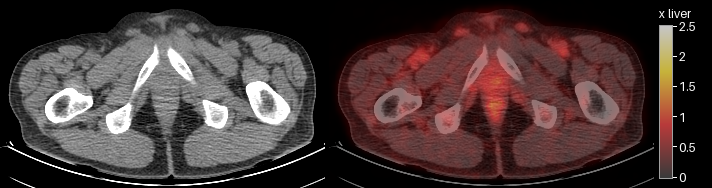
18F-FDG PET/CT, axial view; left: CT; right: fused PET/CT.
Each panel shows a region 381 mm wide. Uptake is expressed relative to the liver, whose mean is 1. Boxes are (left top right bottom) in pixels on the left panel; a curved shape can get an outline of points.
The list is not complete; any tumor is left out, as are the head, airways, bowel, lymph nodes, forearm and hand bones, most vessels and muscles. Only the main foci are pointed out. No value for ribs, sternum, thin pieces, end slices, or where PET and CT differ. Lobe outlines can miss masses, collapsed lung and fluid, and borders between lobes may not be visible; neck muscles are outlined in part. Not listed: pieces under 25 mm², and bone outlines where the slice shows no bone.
Pelvic level.
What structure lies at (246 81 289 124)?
Left femur, mean uptake 0.2 times the liver's.
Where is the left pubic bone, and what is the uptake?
At (167 47 193 85); mean uptake 0.3 times the liver's.
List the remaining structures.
Left gluteus maximus: (186 124 278 165); mean uptake 0.2 times the liver's
Right pubic bone: outline 155,49 157,50 157,63 140,86 134,90 140,71
Right gluteus maximus: (50 129 151 165); mean uptake 0.3 times the liver's
Right iliopsoas: (67 76 81 87)
Right ischium: (106 103 130 133); mean uptake 0.5 times the liver's
Left iliopsoas: (244 59 266 79); mean uptake 0.2 times the liver's
Right femur: (45 88 91 123); mean uptake 0.2 times the liver's
Left ischium: (202 100 227 128); mean uptake 0.4 times the liver's